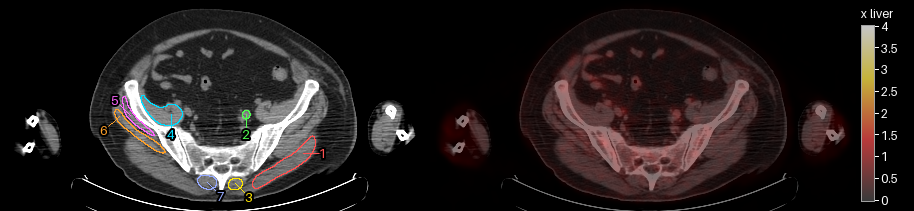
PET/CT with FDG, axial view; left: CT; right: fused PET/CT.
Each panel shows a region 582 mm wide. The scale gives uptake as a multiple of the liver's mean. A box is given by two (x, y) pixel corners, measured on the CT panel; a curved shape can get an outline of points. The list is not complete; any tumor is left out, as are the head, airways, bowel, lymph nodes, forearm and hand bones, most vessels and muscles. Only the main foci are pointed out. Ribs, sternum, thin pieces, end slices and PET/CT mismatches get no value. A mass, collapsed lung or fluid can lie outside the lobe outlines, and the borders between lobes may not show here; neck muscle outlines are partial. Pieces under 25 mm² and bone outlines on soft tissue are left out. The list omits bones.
Pelvis.
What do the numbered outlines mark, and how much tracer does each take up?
1: left gluteus maximus, mean uptake 0.3 times the liver's
2: left iliac vein
3: left deep back muscles
4: right iliopsoas, mean uptake 0.3 times the liver's
5: right gluteus minimus
6: right gluteus medius, mean uptake 0.4 times the liver's
7: right deep back muscles, mean uptake 0.3 times the liver's
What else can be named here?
Left iliac artery: (254, 98)-(260, 106)
Right iliac artery: (175, 100)-(180, 105)
Right iliac vein: (184, 108)-(191, 116)
Right gluteus maximus: outline (129, 138) (136, 140) (150, 153) (185, 172) (192, 182) (192, 189) (179, 187) (139, 167) (126, 152) (125, 142); mean uptake 0.3 times the liver's
Left gluteus medius: outline (319, 99) (324, 102) (322, 118) (299, 143) (278, 155) (279, 147) (292, 131) (311, 116); mean uptake 0.3 times the liver's
Left gluteus minimus: outline (311, 105) (313, 105) (313, 110) (310, 116) (303, 123) (288, 131) (288, 126)
Left iliopsoas: (255, 85)-(303, 123); mean uptake 0.3 times the liver's